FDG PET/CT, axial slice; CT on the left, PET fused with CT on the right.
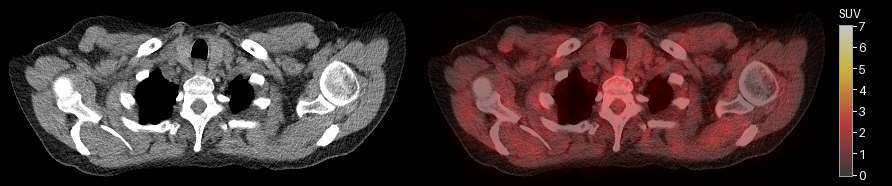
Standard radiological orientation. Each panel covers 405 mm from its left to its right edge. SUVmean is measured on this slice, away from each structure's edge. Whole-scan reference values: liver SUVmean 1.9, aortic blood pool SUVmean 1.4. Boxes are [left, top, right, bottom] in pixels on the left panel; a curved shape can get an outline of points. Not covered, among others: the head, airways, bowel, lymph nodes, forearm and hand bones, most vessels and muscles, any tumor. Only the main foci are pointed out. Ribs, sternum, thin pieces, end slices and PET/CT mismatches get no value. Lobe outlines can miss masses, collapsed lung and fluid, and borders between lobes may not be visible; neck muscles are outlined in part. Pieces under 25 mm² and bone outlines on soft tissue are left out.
Level of the thoracic inlet.
Anatomy and uptake:
Left upper lobe: [230, 78, 251, 112]
Right upper lobe: [138, 71, 176, 123]; SUVmean 0.6, well below the liver
Left thyroid lobe: [207, 37, 222, 66]
Right thyroid lobe: [177, 39, 191, 66]; SUVmean 1.5, below the liver
Left deep back muscles: [204, 119, 228, 144]; SUVmean 1.1
Right deep back muscles: [170, 119, 194, 146]; SUVmean 1.1
Left clavicle: [241, 40, 267, 61]; SUVmean 1.3
Right clavicle: [136, 38, 161, 57]; SUVmean 1.2
Left humerus: [320, 61, 360, 107]; SUVmean 0.8
Right humerus: [52, 76, 76, 98]
Left scapula: [297, 94, 335, 115] and [317, 125, 340, 145]; SUVmean 1.0
Right scapula: outline 75,92 86,106 100,114 97,124 86,123 80,128 80,139 88,150 87,154 77,149 71,137 76,117 57,105 58,98; SUVmean 1.1
Vertebrae (parts of three levels): [183, 74, 214, 92] and outline 186,93 211,94 214,101 225,108 205,122 197,150 193,147 197,143 197,131 192,122 180,114 and [170, 122, 179, 134]; SUVmean 2.1
Right ribs: [137, 71, 148, 80] and [176, 93, 182, 100] and [121, 94, 134, 109] and [123, 119, 170, 132]
Left ribs: [250, 74, 263, 84] and [216, 94, 228, 101] and [253, 99, 269, 107] and [229, 120, 255, 126]